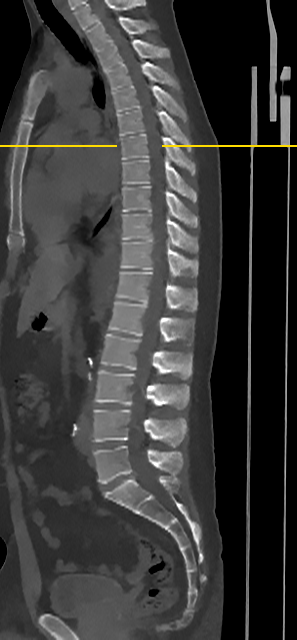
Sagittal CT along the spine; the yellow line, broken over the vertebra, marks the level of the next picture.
The line runs through the body of T7.
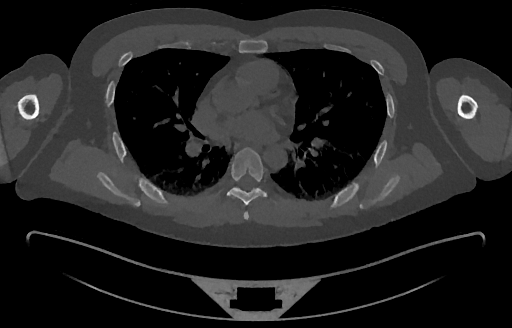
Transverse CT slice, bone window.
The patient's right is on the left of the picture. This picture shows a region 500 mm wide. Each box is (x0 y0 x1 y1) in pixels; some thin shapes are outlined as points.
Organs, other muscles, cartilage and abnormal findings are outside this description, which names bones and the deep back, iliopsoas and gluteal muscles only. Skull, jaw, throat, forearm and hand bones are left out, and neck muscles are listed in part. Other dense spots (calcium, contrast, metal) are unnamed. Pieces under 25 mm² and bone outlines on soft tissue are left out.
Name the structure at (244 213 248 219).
Part of T6.
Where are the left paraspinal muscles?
At (251 200 296 222).
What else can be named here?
Right rib 7: (140 179 166 202)
Right rib 4: (118 52 131 65)
Sternum: (238 40 267 52)
Left rib 3: (324 45 350 51)
Left rib 4: (371 60 384 75)
Left rib 5: (386 94 393 118)
Right rib 3: (158 42 190 48)
Right scapula: outline 100,173 108,176 118,190 139,200 139,206 135,206 128,199 116,195 104,186 98,178
Left rib 6: (374 140 387 167)
Right rib 6: (112 132 125 162)
Left scapula: outline 396,176 398,176 398,183 384,198 378,199 369,206 361,207 362,202 365,200 372,200 377,197 385,185
T7: (230 148 263 181) and (229 188 264 207)
Right rib 5: (106 82 114 107)
Right paraspinal muscles: (200 199 242 221)
Left rib 7: (331 183 357 207)
Left humerus: (457 95 478 120)
Right humerus: (17 95 39 120)